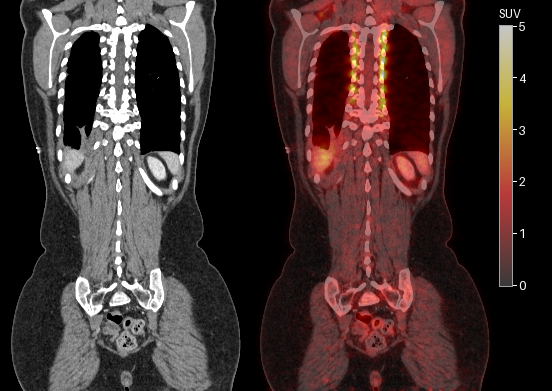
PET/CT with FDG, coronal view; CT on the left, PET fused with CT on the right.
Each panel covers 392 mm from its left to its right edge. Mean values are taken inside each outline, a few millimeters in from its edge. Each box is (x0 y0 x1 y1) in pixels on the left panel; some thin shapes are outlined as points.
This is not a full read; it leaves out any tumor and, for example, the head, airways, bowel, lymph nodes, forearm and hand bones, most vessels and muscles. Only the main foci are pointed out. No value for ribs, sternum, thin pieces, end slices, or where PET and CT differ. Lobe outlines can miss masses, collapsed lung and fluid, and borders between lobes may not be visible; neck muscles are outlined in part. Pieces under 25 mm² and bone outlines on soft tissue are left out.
The plane lies in the back part of the trunk.
Structures:
- Left kidney: (147 156 164 178)
- Liver: (65 150 83 169); SUVmean about 2.8
- Left lower lobe: (135 56 179 152); SUVmean about 0.7 away from the focus
- Right lower lobe: (64 61 101 148); SUVmean about 0.7
- Left upper lobe: (137 26 174 63); SUVmean about 0.6
- Right upper lobe: (67 33 99 72); SUVmean about 0.6
- Spleen: (160 151 178 172); SUVmean about 2.0
- Left deep back muscles: (121 144 158 279) and (123 0 139 22) and (124 135 129 137); SUVmean about 0.7
- Right deep back muscles: (78 130 115 285) and (98 0 115 25) and (102 118 108 122); SUVmean about 0.7
- Left gluteus maximus: (153 278 202 390); SUVmean about 0.7
- Right gluteus maximus: (52 282 97 390); SUVmean about 0.6
- Left ilium: (149 268 162 311); SUVmean about 1.4
- Right ilium: (76 277 90 314); SUVmean about 1.1
- Sacrum: (121 282 150 307) and outline 114,283 115,286 111,290 103,293 101,309 91,314 90,297 92,293 107,289 and (109 293 129 305) and (116 266 120 276); SUVmean about 1.2
- Left scapula: outline 188,1 193,1 192,9 184,25 190,51 192,74 192,89 190,91 188,85 190,79 188,44 182,29 171,22 175,21 177,23 184,18
- Right scapula: outline 44,8 50,11 50,20 53,28 57,32 64,32 60,33 54,39 51,48 51,83 49,87 49,53 53,34 43,15
- Vertebrae (parts of 17 levels): (118 6 122 12) and (116 16 125 25) and (102 23 108 30) and (111 23 137 37) and (124 36 132 47) and (106 37 117 47) and (124 46 129 56) and (107 48 115 57) and (108 59 114 69) and (124 61 128 70) and (107 74 114 84) and (124 74 128 84) and (102 87 115 107) and (121 89 131 105) and (100 109 134 122) and (100 123 106 129) and (125 124 134 131) and (113 127 121 139) and (102 140 105 144) and (127 140 132 144) and (114 144 120 155) and (116 162 120 171) and (116 180 120 190) and (118 200 120 214) and (116 221 120 234) and (116 241 118 250) and (115 256 120 262); SUVmean about 1.3
- Right ribs: outline 91,24 100,24 101,28 84,28 71,34 76,28 79,28 80,26 90,26 and (99 36 105 41) and (65 41 70 49) and (101 48 106 54) and (62 58 67 65) and (102 59 106 67) and (59 73 64 81) and (102 74 106 81) and (99 88 104 96) and (59 89 63 96) and (57 104 62 112) and (95 104 102 112) and (93 119 100 126) and (57 125 61 135) and (93 142 98 149) and (59 149 61 159) and (66 173 70 182)
- Left ribs: (138 24 145 29) and (163 30 170 36) and (133 36 137 42) and (173 46 178 54) and (131 49 136 56) and (130 61 134 69) and (176 63 181 69) and (129 75 134 82) and (180 78 183 86) and (131 89 134 97) and (180 95 184 103) and (133 105 138 114) and (180 111 184 120) and (133 121 140 128) and (180 130 183 139) and (134 140 139 148) and (180 153 182 163) and outline 140,170 142,170 145,173 146,177 148,178 148,180 159,189 160,193 157,193 149,187 and (172 179 176 187)
A focus of increased uptake lies at the edge of the left lower lobe, at (131 69 136 77); peak over SUV 5, where the scale ends. Focal uptake in the chest, left of the midline, next to the left lower lobe and a left rib, at (132 57 136 63): peak over SUV 5, where the scale ends.